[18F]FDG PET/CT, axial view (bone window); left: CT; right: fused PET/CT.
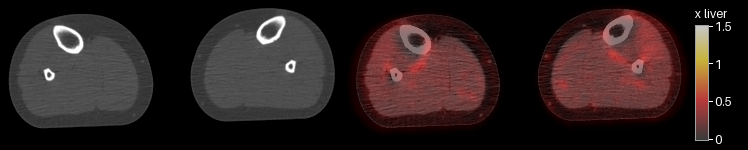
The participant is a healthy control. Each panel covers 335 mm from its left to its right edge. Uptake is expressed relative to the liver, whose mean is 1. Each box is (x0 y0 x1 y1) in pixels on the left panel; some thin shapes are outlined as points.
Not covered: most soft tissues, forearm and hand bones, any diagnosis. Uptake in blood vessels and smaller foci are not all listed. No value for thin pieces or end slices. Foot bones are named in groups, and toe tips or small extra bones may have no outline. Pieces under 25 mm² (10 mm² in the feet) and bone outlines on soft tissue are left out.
Lower legs.
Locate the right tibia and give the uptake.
At (52 24 83 54); mean uptake 0.1 times the liver's.
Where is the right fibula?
At (43 68 54 81).
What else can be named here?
Left tibia: (256 15 285 45); mean uptake 0.1 times the liver's
Left fibula: (284 59 296 73)